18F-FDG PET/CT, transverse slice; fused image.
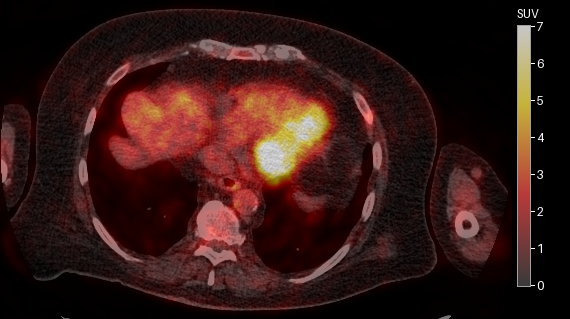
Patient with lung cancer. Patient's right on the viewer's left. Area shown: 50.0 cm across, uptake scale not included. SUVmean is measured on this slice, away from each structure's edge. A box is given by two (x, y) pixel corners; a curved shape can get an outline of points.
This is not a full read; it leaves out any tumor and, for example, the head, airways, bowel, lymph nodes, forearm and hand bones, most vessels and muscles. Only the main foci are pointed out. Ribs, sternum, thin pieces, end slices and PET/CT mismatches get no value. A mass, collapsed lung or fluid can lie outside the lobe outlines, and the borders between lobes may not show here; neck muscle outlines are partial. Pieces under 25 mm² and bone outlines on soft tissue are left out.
Level of the lung bases and upper abdomen.
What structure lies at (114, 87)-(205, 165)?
Liver, SUVmean 2.9.
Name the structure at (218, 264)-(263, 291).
Left deep back muscles, SUVmean 0.8.
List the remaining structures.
Right atrium: (211, 116)-(239, 154); SUVmean 2.4, below the liver
Spleen: (306, 198)-(320, 203)
Right deep back muscles: (157, 260)-(207, 280); SUVmean 0.8
Right ribs: (107, 64)-(126, 85) and (84, 109)-(94, 134) and (80, 159)-(86, 185) and outline (94, 218) (95, 219) (97, 219) (97, 220) (99, 221) (100, 225) (103, 227) (103, 229) (105, 230) (105, 231) (107, 233) (108, 233) (109, 235) (110, 235) (111, 239) (113, 240) (115, 243) (116, 243) (116, 245) (118, 247) (119, 247) (119, 248) (121, 250) (122, 250) (122, 251) (124, 253) (126, 253) (126, 254) (129, 256) (131, 256) (132, 258) (136, 258) (136, 259) (137, 260) (139, 260) (140, 262) (139, 260) (129, 260) (128, 259) (126, 259) (126, 258) (125, 257) (123, 257) (123, 256) (121, 255) (119, 252) (115, 251) (115, 250) (113, 248) (112, 248) (112, 247) (110, 245) (109, 245) (109, 244) (107, 243) (106, 241) (103, 239) (102, 237) (101, 237) (100, 233) (98, 232) (97, 227) (95, 226) (95, 224) (94, 223)
Aorta: (232, 189)-(257, 214); SUVmean 2.2, below the liver
Left humerus: (455, 211)-(478, 237); SUVmean 1.0
Inferior vena cava: (200, 146)-(233, 174); SUVmean 1.8, below the liver
Vertebrae (parts of two levels): (198, 201)-(239, 245) and (194, 247)-(236, 263) and (208, 270)-(213, 283); SUVmean 1.8
Left ribs: (354, 93)-(371, 123) and (372, 144)-(380, 169) and (361, 193)-(373, 220) and outline (345, 246) (348, 246) (345, 254) (330, 268) (305, 282) (295, 283) (289, 280) (299, 280) (310, 275)
Right ventricle: (223, 87)-(314, 140); SUVmean 3.1, similar to the liver
Left upper lobe: (361, 146)-(371, 174)
Right humerus: (3, 163)-(6, 174)
Right lower lobe: (89, 112)-(196, 254); SUVmean 0.6, well below the liver
Right middle lobe: outline (158, 64) (166, 65) (142, 88) (127, 92) (119, 111) (100, 114) (104, 99) (118, 81)
Myocardium: (252, 107)-(327, 175); SUVmean 6.3, well above the liver
Sternum: (226, 46)-(259, 59)
Left lower lobe: (254, 175)-(368, 271); SUVmean 0.6, well below the liver